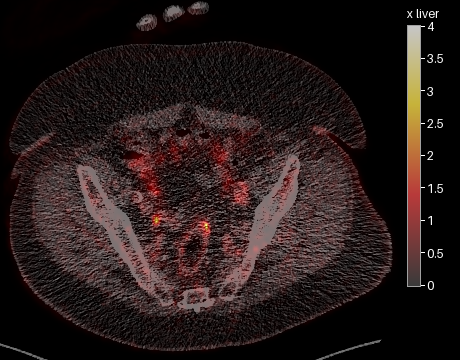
FDG PET/CT, transverse slice; PET fused with CT.
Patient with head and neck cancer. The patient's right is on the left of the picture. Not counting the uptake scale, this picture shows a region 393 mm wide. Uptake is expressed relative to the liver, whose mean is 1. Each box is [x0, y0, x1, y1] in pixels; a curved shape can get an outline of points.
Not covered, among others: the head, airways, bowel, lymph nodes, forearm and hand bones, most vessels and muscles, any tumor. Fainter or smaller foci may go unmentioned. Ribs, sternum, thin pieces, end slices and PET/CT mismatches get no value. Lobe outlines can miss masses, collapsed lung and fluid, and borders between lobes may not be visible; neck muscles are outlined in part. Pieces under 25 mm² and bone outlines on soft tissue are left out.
The slice passes through the pelvis.
Left iliac artery at [239, 182, 246, 188]. The right iliac artery is at [134, 191, 141, 201]. Left iliac vein at [234, 188, 249, 207]. Right iliac vein at [139, 200, 152, 214]. The left gluteus maximus is at outline 324,239 337,240 338,251 334,258 261,301 239,304 237,297 241,292 255,285 270,269, mean uptake 0.2 times the liver's. Right gluteus maximus, outline 51,249 73,252 138,288 152,300 153,310 131,307 88,284 63,268 54,259, mean uptake 0.2 times the liver's. Left gluteus medius [278, 165, 346, 253]: mean uptake 0.2 times the liver's. The right gluteus medius is at outline 50,174 58,180 59,199 65,216 95,240 102,251 112,255 112,261 102,261 87,250 51,248 46,244 37,227 34,206 37,180, mean uptake 0.2 times the liver's. Left gluteus minimus, [285, 163, 324, 224], mean uptake 0.2 times the liver's. Right gluteus minimus outline 63,168 72,172 82,204 104,229 107,241 97,238 71,216 63,199 59,176: mean uptake 0.2 times the liver's. The left iliopsoas is at [250, 145, 298, 196], mean uptake 0.2 times the liver's. The right iliopsoas is at [80, 155, 130, 205], mean uptake 0.2 times the liver's. Left ilium, outline 292,155 300,162 295,199 280,218 271,240 253,261 248,277 243,280 238,269 247,249 254,213 277,183, mean uptake 0.3 times the liver's. Right ilium outline 79,165 95,173 108,198 128,217 150,269 149,279 144,283 137,282 106,229 87,209 77,173: mean uptake 0.3 times the liver's. Sacrum [177, 288, 214, 311] and [219, 269, 241, 300] and [149, 271, 172, 305]: mean uptake 0.3 times the liver's.